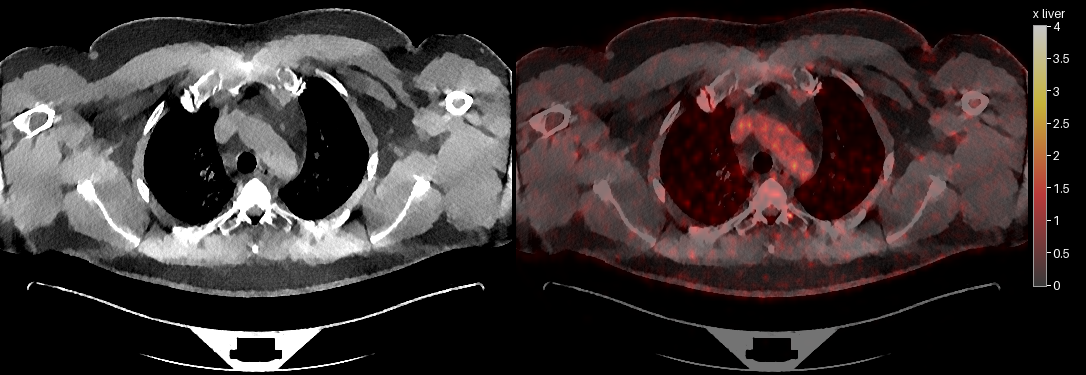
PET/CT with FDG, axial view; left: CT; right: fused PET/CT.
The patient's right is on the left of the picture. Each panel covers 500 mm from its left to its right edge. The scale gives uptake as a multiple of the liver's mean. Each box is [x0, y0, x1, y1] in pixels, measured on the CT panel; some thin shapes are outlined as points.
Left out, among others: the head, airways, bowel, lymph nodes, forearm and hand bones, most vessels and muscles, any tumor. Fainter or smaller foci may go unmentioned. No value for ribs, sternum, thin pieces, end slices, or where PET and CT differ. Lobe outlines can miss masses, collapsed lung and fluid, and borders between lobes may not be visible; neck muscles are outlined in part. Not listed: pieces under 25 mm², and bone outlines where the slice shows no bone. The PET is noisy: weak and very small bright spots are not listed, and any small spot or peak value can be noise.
Thoracic level.
The left lower lobe is at [288, 206, 335, 221]. Left upper lobe, [279, 77, 369, 208], mean uptake 0.3 times the liver's. Right upper lobe [143, 100, 234, 225]: mean uptake 0.4 times the liver's. The aorta is at [238, 117, 297, 179], mean uptake 1.1 times the liver's. The left deep back muscles are at [260, 228, 293, 256], mean uptake 0.4 times the liver's. Right deep back muscles [212, 228, 251, 257]: mean uptake 0.3 times the liver's. Left humerus, [447, 90, 472, 113], mean uptake 0.5 times the liver's. Right humerus [14, 103, 54, 136]: mean uptake 0.4 times the liver's. Left scapula, outline 418,177 429,183 429,190 421,198 411,202 404,218 381,242 375,244 371,237 386,231 398,221, mean uptake 0.3 times the liver's. Right scapula, outline 86,180 91,180 95,196 112,222 137,237 137,245 112,228 101,209 80,195 78,186, mean uptake 0.3 times the liver's. Sternum at [221, 62, 278, 92]. The vertebrae (parts of two levels) are at [238, 179, 269, 204] and [259, 203, 289, 230] and outline 249,205 244,213 251,224 238,225 226,233 219,230 224,223 238,216 242,206, mean uptake 0.7 times the liver's. Right ribs: [181, 75, 207, 111] and [144, 100, 165, 131] and [137, 178, 146, 200] and outline 234,202 238,206 236,212 200,238 191,240 172,233 174,224 189,229 210,223 228,212. The left ribs are at [315, 69, 345, 91] and [279, 71, 305, 94] and [369, 153, 377, 177] and outline 273,204 305,221 327,220 345,211 349,211 349,216 339,226 318,234 309,227 289,221 273,209.